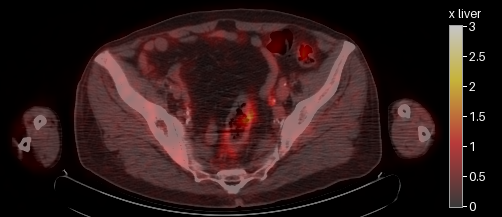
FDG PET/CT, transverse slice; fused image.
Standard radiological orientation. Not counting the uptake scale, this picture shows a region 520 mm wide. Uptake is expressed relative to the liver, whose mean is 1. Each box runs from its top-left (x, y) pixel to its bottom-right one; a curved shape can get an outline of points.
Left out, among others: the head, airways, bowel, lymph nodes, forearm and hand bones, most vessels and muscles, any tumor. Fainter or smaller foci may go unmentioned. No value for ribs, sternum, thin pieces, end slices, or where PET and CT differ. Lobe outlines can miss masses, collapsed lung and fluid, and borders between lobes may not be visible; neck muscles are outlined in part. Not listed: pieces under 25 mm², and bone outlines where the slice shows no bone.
Pelvic level.
[{"structure": "left iliac artery", "location": "(279, 79) to (285, 85)"}, {"structure": "right iliac artery", "location": "(169, 84) to (174, 90)"}, {"structure": "left iliac vein", "location": "(276, 86) to (288, 100)"}, {"structure": "right iliac vein", "location": "(173, 88) to (180, 98)"}, {"structure": "left gluteus maximus", "location": "(268, 125) to (355, 186)", "uptake": "mean uptake 0.2 times the liver's"}, {"structure": "right gluteus maximus", "location": "(107, 137) to (194, 190)", "uptake": "mean uptake 0.2 times the liver's"}, {"structure": "left gluteus medius", "location": "outline (356, 67) (360, 67) (364, 74) (363, 98) (357, 113) (348, 123) (313, 135) (323, 116) (346, 94)", "uptake": "mean uptake 0.3 times the liver's"}, {"structure": "right gluteus medius", "location": "outline (92, 82) (99, 84) (114, 105) (147, 130) (153, 140) (145, 140) (129, 133) (105, 133) (99, 126) (89, 101) (88, 88)", "uptake": "mean uptake 0.3 times the liver's"}, {"structure": "left gluteus minimus", "location": "outline (349, 56) (354, 58) (356, 65) (344, 92) (336, 102) (321, 111) (322, 105) (336, 91) (343, 66)"}, {"structure": "right gluteus minimus", "location": "outline (100, 70) (107, 75) (120, 97) (139, 114) (142, 120) (128, 114) (111, 99) (103, 84)"}, {"structure": "left iliopsoas", "location": "outline (334, 50) (339, 51) (339, 56) (323, 85) (310, 97) (297, 100) (295, 93) (298, 85) (290, 86) (290, 80) (297, 81) (316, 71)", "uptake": "mean uptake 0.2 times the liver's"}, {"structure": "right iliopsoas", "location": "(124, 69) to (166, 105)", "uptake": "mean uptake 0.3 times the liver's"}, {"structure": "left ilium", "location": "outline (345, 42) (353, 44) (354, 48) (342, 66) (336, 89) (315, 111) (288, 150) (278, 156) (284, 121) (298, 103) (314, 95) (325, 84)", "uptake": "mean uptake 0.4 times the liver's"}, {"structure": "right ilium", "location": "outline (104, 51) (110, 55) (131, 88) (172, 118) (182, 151) (182, 163) (170, 156) (146, 119) (122, 98) (110, 73) (95, 61)", "uptake": "mean uptake 0.5 times the liver's"}, {"structure": "sacrum", "location": "outline (174, 120) (182, 125) (192, 157) (200, 170) (212, 177) (220, 171) (235, 169) (252, 174) (264, 165) (275, 150) (277, 159) (263, 179) (252, 178) (235, 193) (229, 193) (211, 179) (197, 181) (193, 173) (184, 167) (183, 151)", "uptake": "mean uptake 0.3 times the liver's"}]